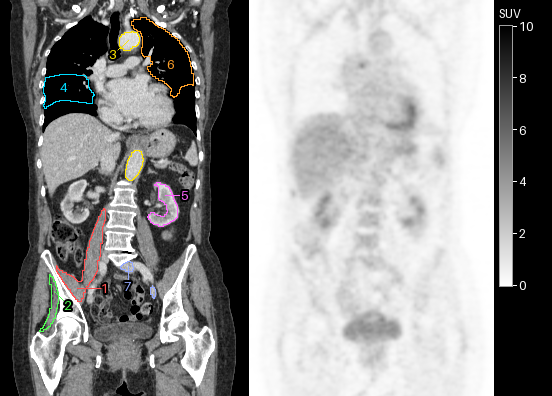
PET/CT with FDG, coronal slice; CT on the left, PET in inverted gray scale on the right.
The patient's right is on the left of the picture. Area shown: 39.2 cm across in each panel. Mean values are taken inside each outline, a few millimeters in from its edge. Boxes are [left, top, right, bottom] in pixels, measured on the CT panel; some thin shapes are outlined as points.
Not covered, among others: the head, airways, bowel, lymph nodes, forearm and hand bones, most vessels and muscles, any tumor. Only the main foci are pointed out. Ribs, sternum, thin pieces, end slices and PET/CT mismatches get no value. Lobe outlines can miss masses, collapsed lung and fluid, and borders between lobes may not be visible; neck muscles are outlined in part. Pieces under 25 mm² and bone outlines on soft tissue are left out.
The plane lies in the middle of the trunk.
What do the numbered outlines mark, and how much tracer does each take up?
1: right iliopsoas, SUVmean 0.8
2: right gluteus minimus, SUVmean 0.6
3: aorta, SUVmean 2.0
4: right middle lobe, SUVmean 0.5
5: left kidney
6: left upper lobe, SUVmean 0.5
7: left iliac vein
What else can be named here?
Left adrenal gland: [147, 167, 154, 172]
Right adrenal gland: [98, 169, 102, 173]
Urinary bladder: [94, 323, 151, 339]; peak SUV 4.5 in this picture
Right kidney: [60, 180, 88, 223]
Liver: [40, 112, 121, 195] and [111, 145, 119, 159]; SUVmean 2.8
Left lower lobe: [174, 85, 195, 133]; SUVmean 0.5
Right lower lobe: [43, 101, 95, 129]; SUVmean 0.5
Right upper lobe: [45, 17, 107, 76]; SUVmean 0.5
Pancreas: [154, 163, 167, 168]
Spleen: [185, 143, 196, 165]; SUVmean 2.3
Stomach: [140, 129, 175, 156]; SUVmean 2.5
Myocardium: outline 153,83 163,86 172,101 174,112 170,121 165,125 156,128 145,128 136,123 138,119 143,122 156,122 166,114 164,101 150,90 150,85; SUVmean 2.7
Left atrium: [107, 77, 149, 117]; SUVmean 2.1
Right atrium: [98, 98, 123, 125]; SUVmean 2.2
Left ventricle: [139, 91, 165, 121]; SUVmean 3.1
Left iliac artery: [133, 261, 152, 282]
Right iliac artery: [98, 262, 105, 273] and [87, 283, 94, 293]
Right common iliac vein: [101, 253, 108, 262]
Right iliac vein: [86, 294, 92, 304]
Inferior vena cava: [100, 143, 114, 174] and [115, 133, 118, 136]; SUVmean 2.4
Portal and splenic vein: [155, 160, 167, 163]
Pulmonary artery: [105, 56, 138, 76]; SUVmean 1.9
Left gluteus medius: [190, 254, 210, 322]; SUVmean 0.7
Right gluteus medius: [29, 260, 48, 333]; SUVmean 0.7
Left gluteus minimus: [180, 276, 196, 323]; SUVmean 0.8
Left psoas: [137, 214, 156, 269]; SUVmean 0.8
Left iliopsoas: [157, 255, 184, 294]; SUVmean 0.8
Left ilium and acetabulum: outline 190,244 193,244 196,250 191,255 179,285 181,307 187,315 187,319 175,321 169,326 168,329 177,337 175,340 162,342 159,338 159,322 163,312 164,295 180,273; SUVmean 1.1
Left inferior pubic (ischiopubic) ramus: [147, 354, 153, 366]
Right ilium and acetabulum: outline 44,250 48,250 56,273 80,306 86,329 88,330 88,336 85,341 82,332 80,333 80,330 71,321 58,320 57,318 60,308 59,292 56,280 40,256; SUVmean 1.2
Right inferior pubic (ischiopubic) ramus: [96, 356, 100, 366]
Left clavicle: [157, 4, 163, 11]
Right clavicle: [73, 4, 79, 12]
Left femur: [167, 317, 213, 386]; SUVmean 0.7
Right femur: [30, 317, 80, 393]; SUVmean 0.6
Vertebrae (parts of five levels): [117, 181, 126, 183] and [110, 188, 135, 206] and [106, 210, 134, 228] and [104, 231, 132, 250] and [109, 254, 133, 264]; SUVmean 2.4
Right ribs: [66, 22, 76, 27] and [54, 36, 60, 40] and [45, 49, 48, 55] and [42, 68, 45, 75] and [39, 81, 42, 87] and [39, 96, 44, 103] and [39, 114, 43, 125] and [37, 136, 41, 145] and [37, 159, 41, 168] and [42, 186, 44, 195]
Left ribs: [155, 22, 165, 26] and [172, 32, 179, 37] and [185, 46, 190, 51] and [191, 62, 196, 69] and [196, 77, 198, 84] and [194, 91, 198, 97] and [194, 105, 198, 117] and [197, 130, 199, 140] and [199, 152, 202, 160] and [196, 180, 198, 187]
Increased uptake in or close to the urinary bladder lies at [110, 320, 122, 331], [130, 329, 132, 332] and [138, 327, 145, 331]; highest among them: peak SUV 4.6 in this picture. Increased uptake in or close to the right kidney lies at [74, 197, 78, 201] and [75, 220, 77, 224]; brightest of these: peak SUV 4.6 in this picture.